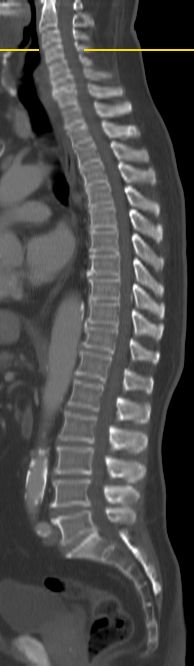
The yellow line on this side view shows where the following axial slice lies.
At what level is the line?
Level: C4.
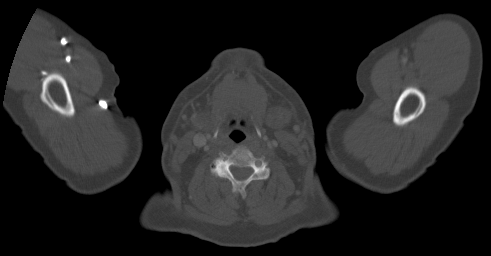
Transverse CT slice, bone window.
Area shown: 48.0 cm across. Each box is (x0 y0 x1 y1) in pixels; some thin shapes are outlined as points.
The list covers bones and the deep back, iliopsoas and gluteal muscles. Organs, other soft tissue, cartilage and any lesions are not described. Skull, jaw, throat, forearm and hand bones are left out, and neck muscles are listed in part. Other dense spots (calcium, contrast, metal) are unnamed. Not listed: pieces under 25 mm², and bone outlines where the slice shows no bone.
Anatomy:
C4 vertebra: (211 148 268 197)
Left humerus: (392 84 426 127)
Right humerus: (40 69 75 119)